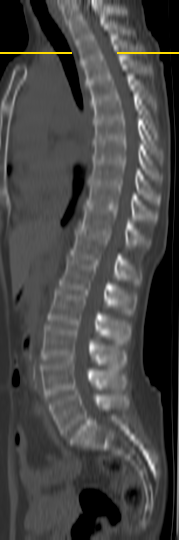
Sagittal CT along the spine; the yellow line, broken over the vertebra, marks the level of the next picture.
The line runs through the body of T3.
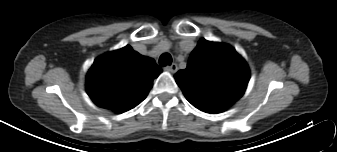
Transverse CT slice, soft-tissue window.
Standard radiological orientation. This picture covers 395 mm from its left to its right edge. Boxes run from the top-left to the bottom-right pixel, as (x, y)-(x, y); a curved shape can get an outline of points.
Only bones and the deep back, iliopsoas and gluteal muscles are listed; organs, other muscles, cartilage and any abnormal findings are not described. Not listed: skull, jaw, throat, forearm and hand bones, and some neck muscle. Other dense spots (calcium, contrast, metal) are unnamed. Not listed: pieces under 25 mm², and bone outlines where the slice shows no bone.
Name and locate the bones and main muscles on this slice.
Structures:
- T3 vertebra: (153, 72)-(176, 93) and (156, 104)-(173, 128)
- Part of T4: (141, 106)-(152, 114) and (178, 105)-(187, 114) and (168, 97)-(177, 104) and (153, 98)-(159, 105)
- Left 1st rib: (205, 35)-(219, 41)
- Left 2nd rib: (236, 47)-(246, 59)
- Left 3rd rib: (245, 76)-(254, 95)
- Left 4th rib: outline (178, 91) (192, 107) (206, 114) (218, 115) (234, 110) (220, 119) (202, 117) (189, 111) (184, 106) (177, 95)
- Right 1st rib: (112, 42)-(124, 50)
- Right 2nd rib: (83, 59)-(92, 72)
- Right 3rd rib: (83, 94)-(94, 107)
- Right 4th rib: (114, 92)-(153, 119)
- Left clavicle: (177, 22)-(200, 35)
- Right clavicle: (130, 26)-(155, 40)
- Left scapula: outline (271, 81) (278, 81) (282, 85) (274, 88) (265, 103) (248, 118) (249, 128) (246, 130) (236, 127) (223, 129) (226, 121) (242, 119) (254, 110) (264, 100)
- Right scapula: outline (53, 85) (59, 87) (71, 107) (90, 116) (86, 117) (85, 120) (88, 121) (82, 123) (80, 131) (77, 132) (71, 128) (76, 122) (73, 112) (56, 93) (47, 91) (47, 88) and (96, 116)-(107, 122)
- Left deep back muscles: (169, 109)-(189, 126)
- Right deep back muscles: (140, 109)-(161, 125)